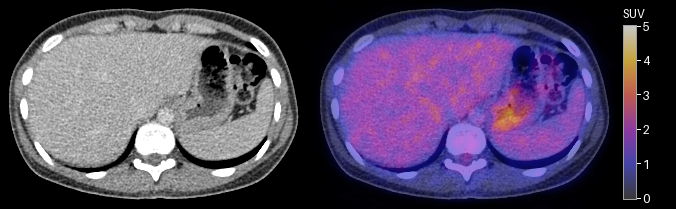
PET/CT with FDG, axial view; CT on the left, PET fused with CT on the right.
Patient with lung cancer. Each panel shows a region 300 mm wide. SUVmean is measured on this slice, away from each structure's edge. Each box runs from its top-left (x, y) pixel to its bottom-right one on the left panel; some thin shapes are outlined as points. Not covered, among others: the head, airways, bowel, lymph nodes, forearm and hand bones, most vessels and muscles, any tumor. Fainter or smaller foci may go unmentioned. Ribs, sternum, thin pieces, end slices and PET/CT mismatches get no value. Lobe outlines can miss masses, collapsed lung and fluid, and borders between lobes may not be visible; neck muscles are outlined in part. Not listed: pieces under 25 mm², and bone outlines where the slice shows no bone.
Level of the lung bases and upper abdomen.
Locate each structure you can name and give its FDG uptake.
Structures:
Liver: (29, 32) to (206, 162); SUVmean about 1.9
Left lower lobe: outline (263, 142) (253, 156) (228, 167) (204, 167) (187, 158) (180, 148) (180, 146) (194, 159) (219, 162) (243, 156)
Right lower lobe: (112, 134) to (134, 164) and (84, 165) to (110, 171)
Spleen: (181, 83) to (273, 158); SUVmean about 1.7
Stomach: (177, 43) to (236, 133); SUVmean about 1.9
Aorta: (157, 108) to (174, 124); SUVmean about 1.4
Inferior vena cava: (132, 105) to (145, 119)
Left deep back muscles: (161, 169) to (211, 188); SUVmean about 0.8
Right deep back muscles: (107, 169) to (151, 190); SUVmean about 0.8
Vertebra: (135, 126) to (174, 155) and (135, 160) to (174, 179)
Right ribs: (43, 35) to (60, 50) and (23, 69) to (31, 84) and (21, 100) to (26, 118) and (35, 143) to (53, 164) and (87, 171) to (105, 178)
Left ribs: (252, 39) to (268, 54) and (272, 69) to (279, 85) and (275, 103) to (279, 119) and (255, 142) to (268, 159) and (212, 168) to (233, 175)